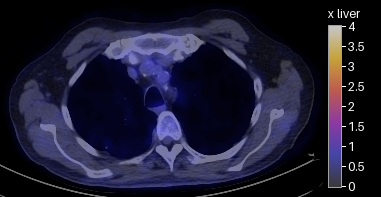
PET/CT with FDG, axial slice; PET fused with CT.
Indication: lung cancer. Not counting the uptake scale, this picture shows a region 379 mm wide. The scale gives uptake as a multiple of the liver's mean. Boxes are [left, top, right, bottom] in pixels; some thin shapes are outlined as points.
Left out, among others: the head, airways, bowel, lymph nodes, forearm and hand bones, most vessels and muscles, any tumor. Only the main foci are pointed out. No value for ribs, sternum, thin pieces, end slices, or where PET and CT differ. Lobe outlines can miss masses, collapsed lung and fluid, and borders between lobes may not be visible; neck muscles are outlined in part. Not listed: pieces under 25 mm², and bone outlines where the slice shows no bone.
Chest.
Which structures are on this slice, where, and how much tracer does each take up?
Outlined structures:
- Lower lobe of the left lung: [189, 141, 231, 154]
- Upper lobe of the left lung: [171, 45, 254, 144]; about 0.1 x liver
- Upper lobe of the right lung: [69, 57, 155, 157]; about 0.2 x liver
- Left paraspinal muscles: [175, 154, 192, 169]
- Right paraspinal muscles: [143, 155, 166, 170]; about 0.3 x liver
- Left clavicle: [171, 50, 182, 59]
- Right clavicle: [127, 52, 139, 63]
- Left scapula: outline 273,109 282,109 283,112 272,121 270,132 265,141 246,158 240,169 229,170 229,167 241,162 264,140 268,133 270,113
- Right scapula: outline 41,124 54,125 56,141 70,158 90,169 109,168 111,173 102,176 87,175 80,165 69,159 58,148 53,134 43,129
- Sternum: [127, 34, 180, 54]
- Vertebrae (parts of two levels): [157, 112, 181, 139] and [172, 145, 179, 150] and [156, 146, 181, 168] and [188, 156, 196, 163]; about 0.7 x liver
- Right ribs: [69, 64, 84, 85] and [63, 107, 72, 128] and [78, 139, 97, 155]
- Left ribs: [225, 51, 245, 68] and [254, 80, 260, 97] and [251, 106, 259, 125] and outline 243,140 240,147 229,157 202,162 199,162 182,143 182,141 198,153 215,155 233,148